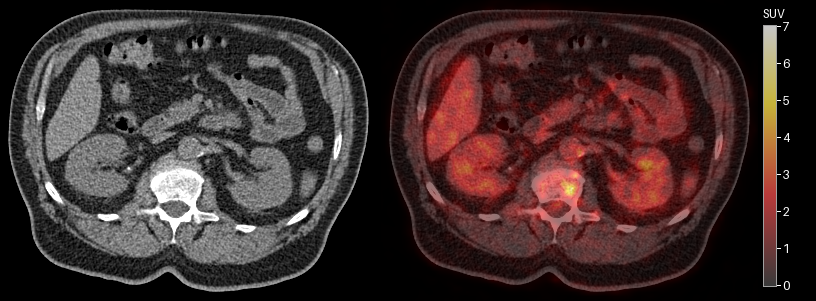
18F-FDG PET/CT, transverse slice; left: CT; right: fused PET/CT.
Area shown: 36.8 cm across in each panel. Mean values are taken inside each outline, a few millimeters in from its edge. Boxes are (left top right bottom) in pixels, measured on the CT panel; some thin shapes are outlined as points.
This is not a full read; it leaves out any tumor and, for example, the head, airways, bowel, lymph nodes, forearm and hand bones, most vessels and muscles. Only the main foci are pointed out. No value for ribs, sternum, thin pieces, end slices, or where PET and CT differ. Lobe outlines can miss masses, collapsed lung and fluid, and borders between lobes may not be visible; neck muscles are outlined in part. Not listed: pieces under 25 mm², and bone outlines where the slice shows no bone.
Abdominal level.
Left kidney (229 147 291 208): SUVmean 2.3. Right kidney (64 133 126 195): SUVmean 2.4. The liver is at (46 55 102 160), SUVmean 2.2. The pancreas is at (163 100 197 126), SUVmean 1.7. Spleen: (301 172 316 195). The aorta is at (178 136 200 157), SUVmean 1.9. Inferior vena cava at (154 132 166 142). The left deep back muscles are at (180 223 265 262), SUVmean 0.8. Right deep back muscles, (86 220 166 254), SUVmean 0.7. The left psoas is at (203 184 214 206). Right psoas (135 175 150 203): SUVmean 0.9. Vertebra outline 183,169 193,172 200,182 200,192 194,201 196,209 213,213 217,219 197,222 192,214 190,219 177,224 174,234 171,223 161,219 159,212 141,212 159,207 166,215 179,218 191,209 188,203 179,199 160,202 152,189 155,176: SUVmean 2.8. The right ribs are at (37 106 43 119) and (46 181 62 202) and (98 213 117 219). Left ribs: (334 132 340 157) and (289 209 308 223) and (237 224 254 231).